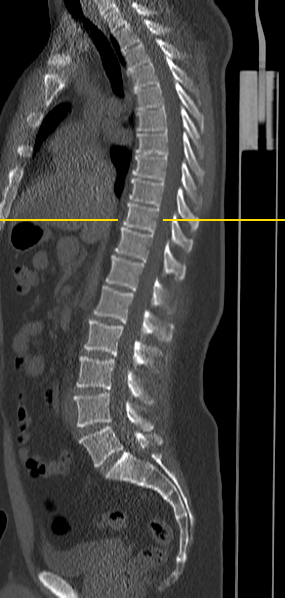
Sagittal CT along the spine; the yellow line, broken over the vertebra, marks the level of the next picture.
Level: T10.
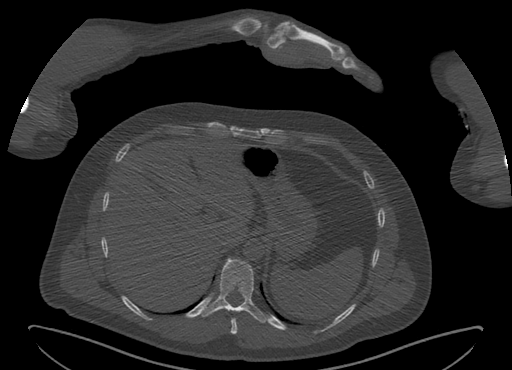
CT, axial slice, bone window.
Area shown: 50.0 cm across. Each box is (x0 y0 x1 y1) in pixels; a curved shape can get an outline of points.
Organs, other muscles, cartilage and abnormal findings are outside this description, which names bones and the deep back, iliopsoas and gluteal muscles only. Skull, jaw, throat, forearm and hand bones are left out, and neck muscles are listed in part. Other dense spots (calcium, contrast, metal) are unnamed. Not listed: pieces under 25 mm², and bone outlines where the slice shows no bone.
[{"structure": "part of T9", "location": "(231 319 236 333)"}, {"structure": "T10 vertebra", "location": "outline 228,257 247,262 253,270 250,300 265,316 263,323 247,310 223,307 201,316 204,308 220,295 221,270"}, {"structure": "left 6th rib", "location": "(363 170 373 187)"}, {"structure": "left 7th rib", "location": "(378 208 384 226)"}, {"structure": "left 8th rib", "location": "(372 248 379 266)"}, {"structure": "left 9th rib", "location": "(314 304 356 333)"}, {"structure": "left 10th rib", "location": "(264 313 287 329)"}, {"structure": "right 6th rib", "location": "(117 144 130 161)"}, {"structure": "right 7th rib", "location": "(103 191 108 210)"}, {"structure": "right 8th rib", "location": "(101 237 106 256)"}, {"structure": "right 9th rib", "location": "(121 294 151 320)"}, {"structure": "right 10th rib", "location": "(186 293 214 317)"}, {"structure": "sternum", "location": "(234 127 260 138)"}, {"structure": "left deep back muscles", "location": "(238 314 287 346)"}, {"structure": "right deep back muscles", "location": "(171 313 228 336)"}]